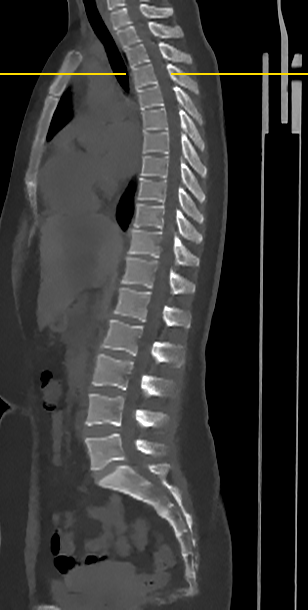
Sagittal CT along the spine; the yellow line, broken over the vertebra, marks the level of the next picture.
Level: T4.
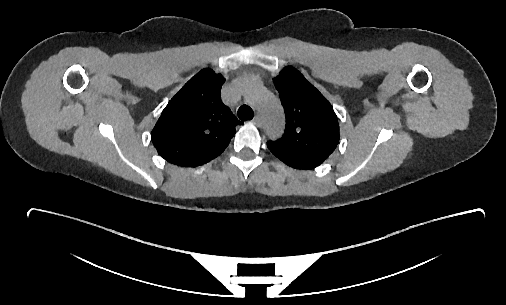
Transverse CT slice, soft-tissue window.
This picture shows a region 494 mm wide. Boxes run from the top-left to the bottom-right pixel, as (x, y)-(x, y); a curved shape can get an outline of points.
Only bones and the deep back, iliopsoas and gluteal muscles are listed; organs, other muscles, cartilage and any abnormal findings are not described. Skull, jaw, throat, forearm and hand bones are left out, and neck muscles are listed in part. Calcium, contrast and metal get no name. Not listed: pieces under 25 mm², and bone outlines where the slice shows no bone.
| Structure | Location |
|---|---|
| T4 vertebra | (233, 125)-(260, 152) and (230, 158)-(261, 178) |
| left 2nd rib | (332, 103)-(345, 121) |
| left 3rd rib | (340, 139)-(347, 152) |
| left 4th rib | (317, 163)-(330, 175) |
| right 2nd rib | (154, 97)-(168, 115) |
| right 3rd rib | (141, 131)-(150, 145) |
| right 4th rib | (152, 156)-(162, 167) |
| right 5th rib | (191, 165)-(210, 175) |
| sternum | (219, 49)-(278, 69) |
| left humerus | (408, 64)-(432, 92) |
| right humerus | (63, 64)-(88, 92) |
| left scapula | outline (382, 130) (392, 131) (389, 140) (386, 143) (379, 144) (366, 164) (354, 175) (343, 183) (338, 183) (341, 177) (357, 170) (367, 160) |
| right scapula | outline (100, 125) (109, 125) (112, 128) (115, 144) (123, 157) (149, 176) (155, 187) (149, 183) (145, 176) (136, 172) (121, 158) (115, 145) (101, 135) |
| left deep back muscles | (251, 166)-(280, 187) |
| right deep back muscles | (212, 165)-(242, 187) |